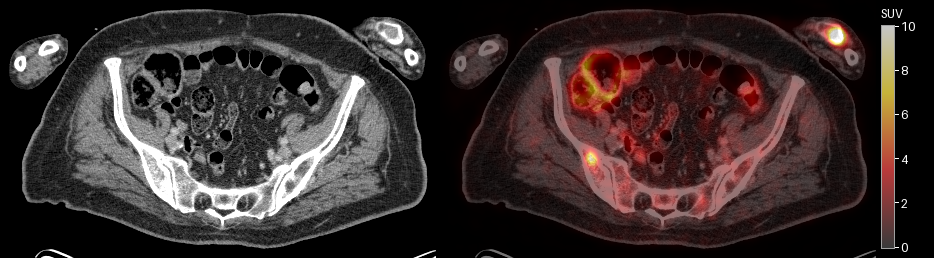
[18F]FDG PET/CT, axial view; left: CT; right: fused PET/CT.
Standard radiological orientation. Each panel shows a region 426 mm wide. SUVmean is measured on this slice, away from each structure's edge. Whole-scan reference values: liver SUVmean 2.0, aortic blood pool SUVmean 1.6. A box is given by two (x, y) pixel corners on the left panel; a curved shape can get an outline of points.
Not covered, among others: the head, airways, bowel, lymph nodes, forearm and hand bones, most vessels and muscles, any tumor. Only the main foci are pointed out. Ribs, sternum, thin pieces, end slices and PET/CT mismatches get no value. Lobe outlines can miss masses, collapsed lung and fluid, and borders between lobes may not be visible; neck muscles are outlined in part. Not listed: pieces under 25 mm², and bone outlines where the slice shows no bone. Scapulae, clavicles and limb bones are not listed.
Pelvic level.
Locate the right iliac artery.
At (170, 128)-(179, 136).
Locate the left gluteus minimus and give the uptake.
Outline (360, 92) (365, 94) (366, 105) (353, 140) (336, 156) (324, 159) (343, 136) (352, 104); SUVmean 0.7.
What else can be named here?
Right iliopsoas: (123, 98)-(169, 147); SUVmean 1.2
Left iliac vein: (277, 146)-(291, 157)
Right deep back muscles: (192, 211)-(216, 224)
Sacrum: outline (166, 157) (186, 161) (189, 176) (210, 188) (256, 186) (266, 181) (272, 169) (280, 164) (285, 164) (286, 171) (274, 191) (271, 214) (266, 211) (260, 219) (240, 214) (226, 217) (221, 222) (219, 217) (207, 213) (206, 209) (212, 207) (212, 197) (203, 191) (194, 197) (193, 211) (184, 213) (175, 205) (172, 171) (164, 163); SUVmean 2.1
Right hip bone: outline (107, 58) (120, 58) (123, 119) (138, 140) (163, 155) (173, 205) (152, 190) (140, 152) (115, 122) (112, 83) (104, 65); SUVmean 1.5 outside the focus
Right gluteus medius: outline (87, 86) (96, 86) (99, 91) (99, 119) (106, 133) (136, 157) (142, 166) (142, 177) (109, 157) (90, 156) (78, 150) (75, 143) (78, 108); SUVmean 0.8
Right iliac vein: (166, 135)-(177, 147)
Right gluteus maximus: outline (83, 160) (103, 161) (119, 169) (147, 194) (168, 204) (179, 215) (179, 220) (174, 222) (149, 213) (117, 194) (81, 179) (77, 176) (77, 164); SUVmean 0.6
Left iliopsoas: outline (344, 86) (345, 100) (330, 134) (306, 153) (298, 153) (290, 147) (284, 133) (287, 118) (292, 115) (302, 118) (304, 129) (319, 123) (331, 110); SUVmean 1.1
Left hip bone: outline (354, 75) (362, 78) (363, 85) (354, 97) (339, 140) (317, 161) (299, 193) (272, 213) (287, 166) (313, 151) (331, 134); SUVmean 1.7
Left gluteus medius: outline (371, 103) (380, 109) (383, 120) (376, 159) (359, 173) (346, 174) (317, 185) (315, 180) (327, 164) (357, 142) (361, 121); SUVmean 0.7
Left gluteus maximus: outline (361, 175) (371, 175) (376, 180) (376, 193) (315, 211) (293, 222) (280, 219) (284, 212) (317, 192); SUVmean 0.5
Left iliac artery: (278, 137)-(286, 145)
Right gluteus minimus: outline (103, 75) (108, 80) (112, 119) (126, 142) (115, 136) (104, 122) (100, 88); SUVmean 0.8
There is a focus of increased uptake in the right hip bone (peak SUV 9.6 in this picture), at (145, 150)-(157, 167).
There is also increased uptake at (133, 54)-(178, 110) and (386, 25)-(406, 46) (highest among them: peak above SUV 10, the top of the scale), outside the named organs. Uptake is also increased at (177, 67)-(189, 79) (peak SUV 4.9 in this picture).